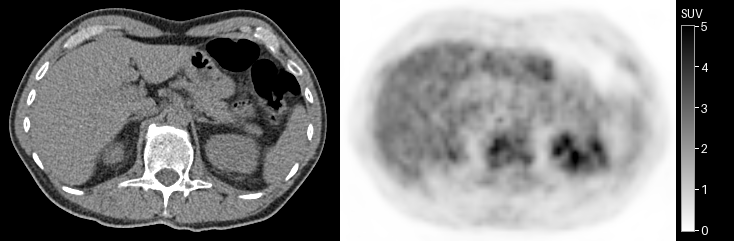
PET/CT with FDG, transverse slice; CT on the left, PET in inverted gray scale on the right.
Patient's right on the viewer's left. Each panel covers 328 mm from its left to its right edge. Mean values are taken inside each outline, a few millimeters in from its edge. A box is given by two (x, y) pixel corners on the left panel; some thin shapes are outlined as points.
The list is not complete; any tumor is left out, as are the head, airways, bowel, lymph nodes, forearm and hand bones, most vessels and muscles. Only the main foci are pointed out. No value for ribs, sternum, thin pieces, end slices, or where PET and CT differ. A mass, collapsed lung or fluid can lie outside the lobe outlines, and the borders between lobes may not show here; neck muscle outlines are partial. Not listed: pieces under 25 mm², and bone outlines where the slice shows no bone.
Abdomen.
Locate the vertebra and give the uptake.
Outline (156, 127) (170, 127) (187, 133) (193, 150) (187, 176) (191, 181) (208, 182) (210, 186) (191, 189) (185, 195) (182, 189) (172, 190) (165, 206) (165, 194) (157, 187) (146, 189) (140, 184) (121, 184) (145, 175) (146, 134); SUVmean about 2.8 outside the focus.
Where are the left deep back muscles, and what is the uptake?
At (171, 190)-(247, 221); SUVmean about 0.7.
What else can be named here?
Portal and splenic vein: (121, 87)-(142, 95)
Left psoas: (195, 159)-(202, 173)
Left adrenal gland: (197, 116)-(211, 123)
Right adrenal gland: (125, 116)-(142, 123)
Left kidney: (206, 134)-(257, 172); SUVmean about 3.6, above the liver
Right deep back muscles: (88, 190)-(160, 217); SUVmean about 0.8
Pancreas: outline (180, 79) (224, 102) (233, 121) (215, 121) (206, 115) (191, 93) (175, 84) and (245, 124)-(262, 135); SUVmean about 2.1, similar to the liver
Liver: (31, 34)-(194, 184); SUVmean about 2.4
Inferior vena cava: (132, 99)-(156, 116); SUVmean about 2.0, below the liver
Spleen: (263, 105)-(305, 183); SUVmean about 1.6, below the liver
Right kidney: (101, 142)-(124, 164)
Left ribs: (288, 61)-(301, 73) and (305, 88)-(311, 101) and (308, 125)-(311, 138) and (286, 164)-(297, 180) and (240, 193)-(261, 198)
Stomach: (185, 50)-(234, 98); SUVmean about 2.5, similar to the liver
Aorta: (166, 104)-(190, 126); SUVmean about 1.9, below the liver
Right ribs: (37, 62)-(48, 78) and (28, 90)-(34, 103) and (24, 117)-(28, 130) and (32, 153)-(42, 167) and (63, 187)-(80, 193)
Increased uptake in or close to the left kidney lies at (214, 137)-(245, 167) and (253, 143)-(260, 151); highest among them: peak over SUV 5, where the scale ends.
Focal uptake in the spine, at (151, 140)-(165, 153): peak SUV 4.7 in this picture.